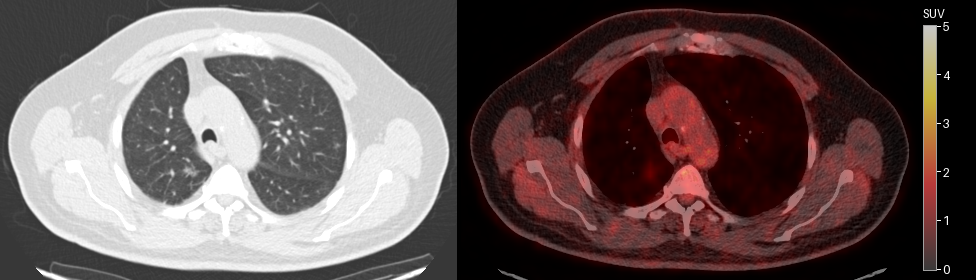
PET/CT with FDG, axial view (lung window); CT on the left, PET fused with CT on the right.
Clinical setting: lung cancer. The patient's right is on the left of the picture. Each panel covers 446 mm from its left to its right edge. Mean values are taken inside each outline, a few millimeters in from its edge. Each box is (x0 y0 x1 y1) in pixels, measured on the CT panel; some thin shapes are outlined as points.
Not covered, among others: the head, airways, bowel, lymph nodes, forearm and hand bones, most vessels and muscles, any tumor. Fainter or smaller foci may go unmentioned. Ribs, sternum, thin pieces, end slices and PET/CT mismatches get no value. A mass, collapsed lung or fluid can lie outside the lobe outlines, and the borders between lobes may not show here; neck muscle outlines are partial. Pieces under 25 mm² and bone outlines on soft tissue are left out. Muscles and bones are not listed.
Thoracic level.
Left lower lobe (247 164 335 215): SUVmean 0.4. Left upper lobe (204 55 346 183): SUVmean 0.4. Right upper lobe, (122 58 211 204), SUVmean 0.4. Aorta, (201 85 257 167), SUVmean 1.4.